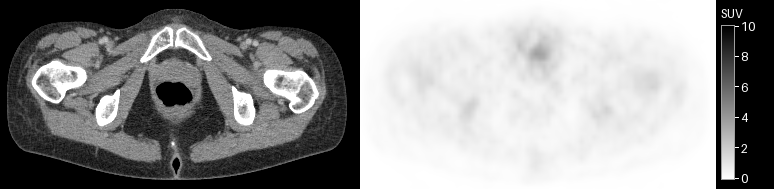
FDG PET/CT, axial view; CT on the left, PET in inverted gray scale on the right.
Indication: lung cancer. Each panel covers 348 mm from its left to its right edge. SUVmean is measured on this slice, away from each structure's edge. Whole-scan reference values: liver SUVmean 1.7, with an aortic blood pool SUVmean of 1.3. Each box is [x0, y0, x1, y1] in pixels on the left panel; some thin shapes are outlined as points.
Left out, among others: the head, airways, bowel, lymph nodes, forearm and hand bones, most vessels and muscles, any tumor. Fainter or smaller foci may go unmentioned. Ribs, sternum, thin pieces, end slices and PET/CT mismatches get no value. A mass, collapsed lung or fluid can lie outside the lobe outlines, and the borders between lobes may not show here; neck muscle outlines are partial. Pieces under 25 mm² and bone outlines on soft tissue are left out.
The slice passes through the pelvis.
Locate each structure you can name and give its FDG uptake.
| Structure | Location | Uptake |
|---|---|---|
| left gluteus maximus | [193, 116, 306, 161] | SUVmean 0.6 |
| right gluteus maximus | outline 45,107 74,114 99,130 149,142 154,145 157,155 154,160 136,160 58,135 45,124 42,115 | SUVmean 0.6 |
| left iliopsoas | [256, 44, 288, 64] | SUVmean 0.7 |
| right iliopsoas | [68, 42, 98, 63] | SUVmean 0.8 |
| left pubic bone | [176, 28, 211, 61] | SUVmean 1.6 |
| left ischium | [232, 87, 254, 124] | SUVmean 1.3 |
| right pubic bone | [141, 27, 172, 63] | SUVmean 1.7 |
| right ischium | [96, 90, 118, 126] | SUVmean 1.5 |
| left femur | [263, 69, 318, 113] | SUVmean 1.0 |
| right femur | [32, 61, 86, 102] | SUVmean 0.9 |